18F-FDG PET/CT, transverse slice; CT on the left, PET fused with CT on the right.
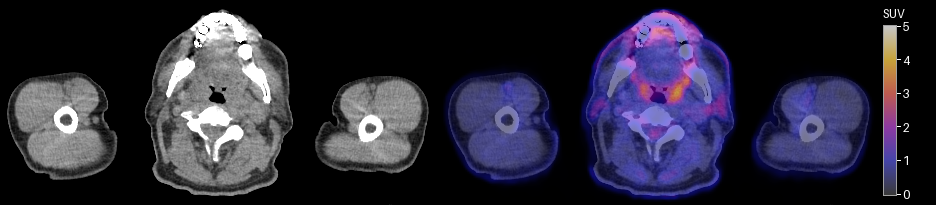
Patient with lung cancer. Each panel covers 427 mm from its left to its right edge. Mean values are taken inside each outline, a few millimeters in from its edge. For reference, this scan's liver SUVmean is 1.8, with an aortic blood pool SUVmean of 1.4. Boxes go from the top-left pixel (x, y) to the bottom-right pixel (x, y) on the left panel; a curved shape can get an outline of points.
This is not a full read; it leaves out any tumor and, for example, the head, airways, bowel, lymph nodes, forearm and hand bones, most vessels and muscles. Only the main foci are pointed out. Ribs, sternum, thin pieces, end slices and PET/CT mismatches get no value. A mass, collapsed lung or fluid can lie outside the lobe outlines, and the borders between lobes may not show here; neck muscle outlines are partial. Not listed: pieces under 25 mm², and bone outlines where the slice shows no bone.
Level of the upper cervical spine.
| Structure | Location | Uptake |
|---|---|---|
| left humerus | (359, 115) to (382, 141) | SUVmean 0.5 |
| right humerus | (54, 106) to (77, 133) | SUVmean 0.4 |
| cervical vertebrae (parts of two levels) | (182, 108) to (230, 135) and (228, 126) to (240, 130) and (213, 130) to (241, 160) | - |
Focal uptake at the level of the upper neck, left of the midline, in front of the spine, at (228, 76) to (248, 101): peak SUV 3.8 in this picture. There is a focus of increased uptake at the level of the upper neck, right of the midline, in front of the spine (peak SUV 2.9 in this picture), at (200, 85) to (205, 95). A focus of increased uptake lies at the level of the upper neck, over 4 cm in front of the spine, near the midline, at (212, 28) to (227, 34); peak SUV 2.8 in this picture.